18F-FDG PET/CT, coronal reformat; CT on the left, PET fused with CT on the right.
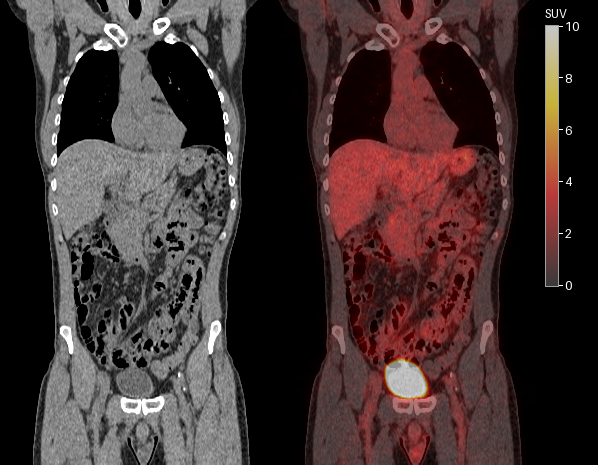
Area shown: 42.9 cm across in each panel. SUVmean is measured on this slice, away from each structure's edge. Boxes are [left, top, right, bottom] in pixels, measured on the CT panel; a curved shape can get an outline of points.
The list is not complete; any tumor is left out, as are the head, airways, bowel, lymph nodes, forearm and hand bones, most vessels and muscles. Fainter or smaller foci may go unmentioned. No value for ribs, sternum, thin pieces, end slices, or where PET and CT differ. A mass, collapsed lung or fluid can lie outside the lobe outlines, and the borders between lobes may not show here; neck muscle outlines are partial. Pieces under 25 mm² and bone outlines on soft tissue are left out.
The plane lies in the middle of the trunk.
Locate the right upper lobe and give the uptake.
At [62, 51, 117, 108]; SUVmean about 0.5.
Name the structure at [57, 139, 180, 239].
Liver, SUVmean about 3.0.
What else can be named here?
Stomach: [176, 148, 204, 175]; SUVmean about 3.4
Left clavicle: [153, 17, 169, 35]; SUVmean about 1.0
Left ilium: [209, 319, 220, 353]; SUVmean about 1.3
Portal and splenic vein: [110, 182, 119, 198] and [116, 201, 130, 209] and [151, 214, 158, 218]
Left gluteus minimus: [214, 339, 218, 348]
Right external iliac or femoral artery: [97, 369, 103, 387]
Right femoral artery: [93, 401, 97, 411]
Right ilium: [59, 324, 72, 353]; SUVmean about 1.1
Pulmonary artery: [141, 75, 159, 96]; SUVmean about 2.1
Left lower lobe: outline 204,135 209,135 216,139 224,139 225,155 210,143 193,143 192,145 181,147 183,141 191,141
Right middle lobe: [57, 103, 116, 151]; SUVmean about 0.4
Right iliopsoas: [73, 345, 96, 410]; SUVmean about 0.7
Urinary bladder: [117, 373, 152, 396]; peak over SUV 10, where the scale ends
Right external iliac or femoral vein: [98, 375, 109, 408]; SUVmean about 1.8
Right clavicle: [104, 24, 126, 46]; SUVmean about 1.1
Left external iliac or femoral vein: [172, 377, 185, 408]; SUVmean about 1.5
Right atrium: [111, 101, 142, 147]; SUVmean about 2.0
Left external iliac or femoral artery: [178, 371, 183, 387]
Right ribs: [93, 41, 110, 50] and [75, 52, 82, 61] and [63, 77, 68, 85] and [57, 94, 62, 102] and [55, 114, 59, 125] and [52, 133, 56, 145] and [51, 154, 56, 164] and [51, 178, 55, 188] and [53, 204, 56, 213]
Right pubic bone: [120, 397, 140, 413]; SUVmean about 1.8
Right lower lobe: [93, 137, 113, 141] and [57, 152, 59, 155]
Right gluteus minimus: [63, 345, 65, 351]
Left ventricle: [143, 109, 180, 143]; SUVmean about 2.0
Left iliopsoas: [185, 332, 209, 408]; SUVmean about 0.6
Left upper lobe: [148, 41, 224, 141]; SUVmean about 0.5
Left pubic bone: [142, 396, 164, 415]; SUVmean about 1.7
Right thyroid lobe: [118, 4, 133, 33]; SUVmean about 1.9
Left ribs: [164, 34, 178, 42] and [191, 45, 197, 55] and [207, 69, 211, 78] and [218, 92, 222, 102] and [223, 112, 227, 123] and [225, 133, 229, 143] and [228, 152, 231, 162] and [230, 174, 233, 185] and [230, 199, 234, 207]
Myocardium: outline 158,107 176,114 185,126 182,143 175,149 157,151 148,147 145,141 144,126 147,136 156,144 173,144 179,138 181,129 177,122 161,113; SUVmean about 1.7
Gallbladder: [103, 202, 111, 213]
Pancreas: outline 173,176 177,178 175,190 166,202 162,213 156,213 152,209 147,210 146,220 140,229 141,237 138,250 133,254 120,250 118,248 117,232 123,212 143,204 146,197 156,187 161,186; SUVmean about 2.6
Left thyroid lobe: [134, 6, 151, 33]; SUVmean about 1.8
Aorta: [120, 54, 149, 115]; SUVmean about 2.1
On PET there is increased uptake at [112, 358, 155, 398], in or next to the urinary bladder (peak over SUV 10, where the scale ends).